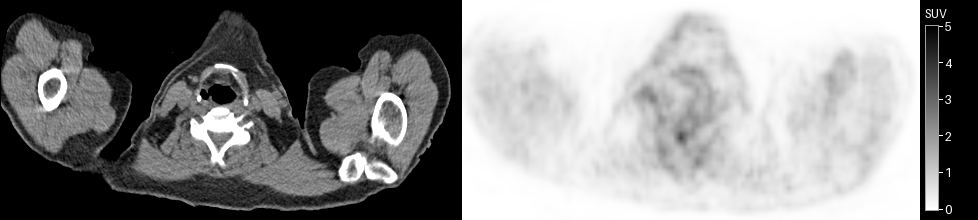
PET/CT with FDG, transverse slice; left: CT; right: PET, darker meaning more uptake.
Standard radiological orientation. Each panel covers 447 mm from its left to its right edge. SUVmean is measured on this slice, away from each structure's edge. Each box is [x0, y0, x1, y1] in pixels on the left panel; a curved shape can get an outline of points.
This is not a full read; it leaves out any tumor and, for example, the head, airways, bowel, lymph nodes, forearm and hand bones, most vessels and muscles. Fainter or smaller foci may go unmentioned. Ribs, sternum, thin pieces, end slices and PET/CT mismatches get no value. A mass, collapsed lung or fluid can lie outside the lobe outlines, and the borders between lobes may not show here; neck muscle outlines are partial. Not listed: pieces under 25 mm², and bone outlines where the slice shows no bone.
The slice passes through the middle of the neck.
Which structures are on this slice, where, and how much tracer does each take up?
Anatomy and uptake:
Left deep back muscles (part): [226, 148, 251, 170]; SUVmean 1.8
Right deep back muscles (part): [188, 151, 203, 166]
Left clavicle: [340, 154, 362, 180]; SUVmean 0.6
Left humerus: [372, 92, 406, 145]; SUVmean 0.6
Right humerus: [38, 68, 66, 110]; SUVmean 0.8
Left scapula: [362, 156, 395, 181]; SUVmean 0.4
Cervical vertebrae (parts of two levels): [211, 108, 228, 113] and outline 208,113 215,121 223,121 231,113 235,119 243,114 236,122 237,126 253,124 243,128 250,136 247,143 234,143 223,151 220,157 222,166 217,161 212,163 209,145 191,132 192,119 200,125; SUVmean 1.7